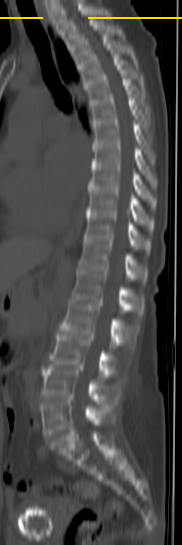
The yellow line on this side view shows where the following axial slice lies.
The line crosses the T1 vertebral body.
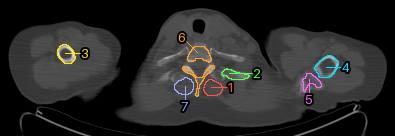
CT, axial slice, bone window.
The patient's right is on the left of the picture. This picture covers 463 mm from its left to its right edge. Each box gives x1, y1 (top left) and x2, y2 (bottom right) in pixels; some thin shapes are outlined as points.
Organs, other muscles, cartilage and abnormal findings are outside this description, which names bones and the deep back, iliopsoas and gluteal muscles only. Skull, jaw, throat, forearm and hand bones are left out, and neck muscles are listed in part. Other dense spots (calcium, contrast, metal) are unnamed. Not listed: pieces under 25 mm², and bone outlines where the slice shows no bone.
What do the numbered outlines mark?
1: left deep back muscles
2: left 2nd rib
3: right humerus
4: left humerus
5: left scapula
6: T1 vertebra
7: right deep back muscles
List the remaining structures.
Part of T2: x1=207 y1=67 x2=224 y2=80 and x1=171 y1=73 x2=183 y2=81
Left 1st rib: x1=215 y1=52 x2=243 y2=61
Right 1st rib: x1=157 y1=49 x2=185 y2=65
Right 2nd rib: x1=159 y1=73 x2=169 y2=80
Left clavicle: x1=298 y1=79 x2=302 y2=92